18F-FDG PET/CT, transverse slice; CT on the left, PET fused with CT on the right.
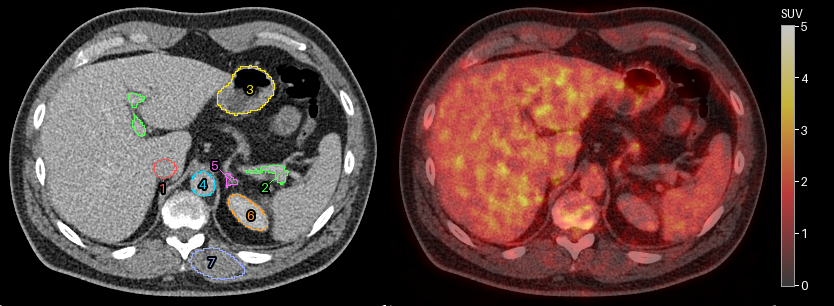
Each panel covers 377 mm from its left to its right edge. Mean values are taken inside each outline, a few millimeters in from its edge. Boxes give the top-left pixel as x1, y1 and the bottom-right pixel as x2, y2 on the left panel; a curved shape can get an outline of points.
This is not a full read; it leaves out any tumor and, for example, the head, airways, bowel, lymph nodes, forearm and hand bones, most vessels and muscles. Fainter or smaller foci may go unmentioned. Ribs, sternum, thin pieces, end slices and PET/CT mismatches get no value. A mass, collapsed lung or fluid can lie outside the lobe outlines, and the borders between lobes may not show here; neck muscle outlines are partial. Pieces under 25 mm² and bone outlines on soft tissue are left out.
Abdominal level.
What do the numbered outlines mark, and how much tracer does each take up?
1: IVC, mean SUV 2.0
2: portal or splenic vein
3: stomach with its contents, mean SUV 1.6
4: aorta, mean SUV 1.7
5: left adrenal
6: left kidney
7: left paraspinal muscles, mean SUV 0.8
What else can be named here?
Liver: x1=41 y1=53 x2=231 y2=242; mean SUV 2.1
Pancreas: x1=240 y1=142 x2=247 y2=153
Spleen: x1=260 y1=133 x2=341 y2=241; mean SUV 1.7
Right paraspinal muscles: x1=123 y1=245 x2=179 y2=275; mean SUV 0.8
Vertebra: x1=163 y1=206 x2=204 y2=229 and x1=168 y1=237 x2=202 y2=258
Right ribs: x1=34 y1=105 x2=43 y2=129 and x1=37 y1=159 x2=43 y2=184 and x1=58 y1=222 x2=83 y2=246 and x1=114 y1=247 x2=134 y2=258
Left ribs: x1=342 y1=91 x2=353 y2=115 and x1=345 y1=153 x2=353 y2=173 and x1=308 y1=208 x2=331 y2=235 and x1=238 y1=251 x2=268 y2=262